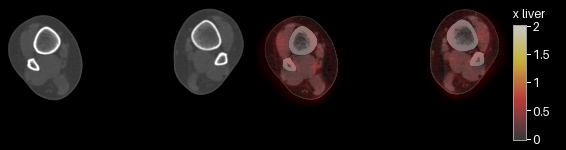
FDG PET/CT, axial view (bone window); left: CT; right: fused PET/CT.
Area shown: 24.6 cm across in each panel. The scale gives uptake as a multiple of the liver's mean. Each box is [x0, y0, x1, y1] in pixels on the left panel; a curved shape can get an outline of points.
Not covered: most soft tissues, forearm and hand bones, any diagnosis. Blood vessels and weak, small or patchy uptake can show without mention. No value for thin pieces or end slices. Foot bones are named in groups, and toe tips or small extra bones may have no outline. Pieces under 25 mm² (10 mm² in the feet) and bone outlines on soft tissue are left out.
The slice passes through the lower legs.
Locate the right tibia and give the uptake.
At [33, 26, 60, 55]; mean uptake 0.1 times the liver's.
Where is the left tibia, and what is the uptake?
At [190, 19, 221, 51]; mean uptake 0.1 times the liver's.
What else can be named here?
Right fibula: [27, 58, 39, 71]
Left fibula: [214, 52, 227, 65]